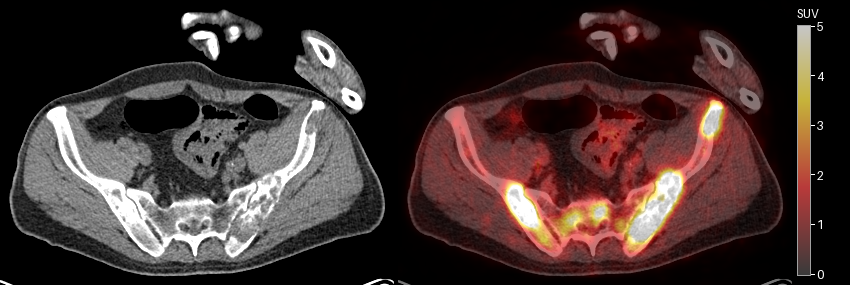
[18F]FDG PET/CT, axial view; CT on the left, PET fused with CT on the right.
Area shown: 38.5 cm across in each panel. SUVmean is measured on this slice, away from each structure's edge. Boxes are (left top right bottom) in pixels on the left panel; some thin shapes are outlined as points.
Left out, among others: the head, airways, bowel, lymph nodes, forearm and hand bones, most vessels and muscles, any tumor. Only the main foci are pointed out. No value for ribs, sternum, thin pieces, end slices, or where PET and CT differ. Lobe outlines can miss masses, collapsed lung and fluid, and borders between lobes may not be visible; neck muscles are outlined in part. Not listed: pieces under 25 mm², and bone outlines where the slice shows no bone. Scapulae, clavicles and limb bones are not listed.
Pelvis.
The left iliac artery is at (239 141 244 148). Right iliac artery: (138 141 146 149). The left iliac vein is at (231 155 246 171). Right iliac vein at (139 150 150 165). The left deep back muscles are at (201 240 223 260), SUVmean 0.8. The right deep back muscles are at (165 243 189 262), SUVmean 0.7. Left gluteus maximus outline 330,203 343,203 343,211 305,226 260,253 248,254 276,227: SUVmean 0.6. Right gluteus maximus outline 51,206 67,207 99,226 123,235 143,257 128,256 103,240 59,222 48,213 47,207: SUVmean 0.7. Left gluteus medius, outline 336,127 346,135 357,170 358,182 354,191 316,200 291,211 277,222 267,223 290,202 296,190 327,163, SUVmean 0.7. The right gluteus medius is at outline 31,144 40,146 50,165 67,183 103,203 117,220 102,223 69,203 34,199 25,186 25,161, SUVmean 0.7. Left gluteus minimus outline 322,114 334,121 334,133 326,157 314,173 297,188 288,191 288,183 307,165 315,151 315,124: SUVmean 1.0. Right gluteus minimus, outline 47,126 52,130 56,149 64,162 95,193 71,182 57,171 45,151 44,129, SUVmean 0.8. Left iliopsoas, (242 103 307 173), SUVmean 0.8. The right iliopsoas is at (73 124 137 179), SUVmean 0.9. Left hip bone outline 315,100 321,101 323,108 315,120 314,149 309,160 286,181 269,213 258,218 252,240 240,253 230,256 225,244 239,230 241,217 256,193 254,186 265,174 280,169 293,156 302,123: SUVmean 1.6 outside the foci. Right hip bone, outline 59,106 66,109 66,119 81,159 97,174 123,184 127,197 135,204 138,214 161,246 158,256 142,250 134,242 104,195 74,173 65,162 56,129 47,116 51,109, SUVmean 1.7 outside the focus. Sacrum, (128 186 253 254), SUVmean 2.4 outside the focus.
There is a focus of increased uptake in the right hip bone (peak above SUV 5, the top of the scale), at (109 184 141 228). There is a focus of increased uptake at the edge of the left hip bone (peak above SUV 5, the top of the scale), at (305 104 323 135). An area of increased uptake lies at the edge of the left hip bone, covering (230 171 283 242); peak above SUV 5, the top of the scale. A focus of increased uptake lies in the sacrum, at (168 215 179 224); peak SUV 4.7 in this picture.